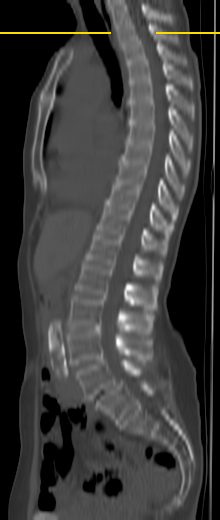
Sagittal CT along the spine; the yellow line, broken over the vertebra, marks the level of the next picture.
The line crosses the T2 vertebral body.
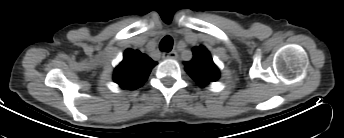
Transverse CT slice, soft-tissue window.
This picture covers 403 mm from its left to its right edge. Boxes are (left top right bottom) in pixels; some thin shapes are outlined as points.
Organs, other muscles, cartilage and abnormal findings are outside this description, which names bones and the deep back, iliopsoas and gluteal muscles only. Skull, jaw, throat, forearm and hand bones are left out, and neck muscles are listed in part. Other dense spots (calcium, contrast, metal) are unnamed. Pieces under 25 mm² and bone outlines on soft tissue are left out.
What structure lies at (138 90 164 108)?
Right deep back muscles.
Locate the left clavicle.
At (181 18 226 39).
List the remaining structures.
Right scapula: outline 53,69 59,69 67,79 79,85 78,92 85,95 75,98 73,103 85,119 75,119 64,102 62,91 46,84 45,78
Left humerus: (272 44 307 84)
Left deep back muscles: (172 90 196 108)
Left 2nd rib: (209 83 222 90)
Left 1st rib: (213 57 222 68)
Right clavicle: (116 22 148 39)
Left scapula: (250 57 279 82) and (258 96 283 109)
T2 vertebra: (151 60 186 103)
Right 1st rib: (112 53 121 66)
Right 2nd rib: (108 83 119 92)